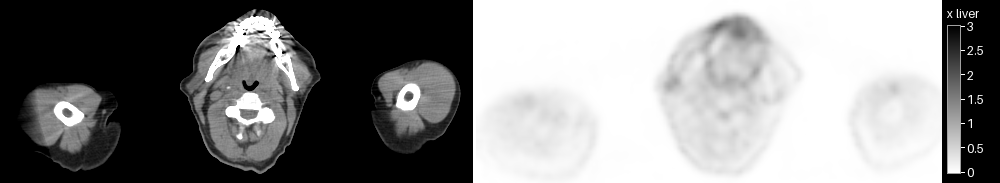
FDG PET/CT, axial slice; left: CT; right: PET, darker meaning more uptake.
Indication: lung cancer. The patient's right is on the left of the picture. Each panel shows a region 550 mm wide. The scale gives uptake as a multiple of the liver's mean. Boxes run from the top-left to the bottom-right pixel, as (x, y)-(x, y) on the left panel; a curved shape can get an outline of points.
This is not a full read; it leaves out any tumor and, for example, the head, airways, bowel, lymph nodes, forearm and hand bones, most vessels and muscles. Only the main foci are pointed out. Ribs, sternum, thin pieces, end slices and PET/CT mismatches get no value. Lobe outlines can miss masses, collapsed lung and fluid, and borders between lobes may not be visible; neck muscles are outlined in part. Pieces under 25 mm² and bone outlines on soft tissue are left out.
Level of the upper cervical spine.
Left humerus, (397, 83)-(419, 109), about 0.4 x liver. Right humerus, (54, 101)-(82, 125), about 0.4 x liver. Cervical vertebrae (parts of two levels): (243, 93)-(256, 99) and (226, 98)-(273, 123).
Focal uptake at the level of the upper neck, over 4 cm in front of the spine, near the midline, at (240, 21)-(257, 31): up to 1.8 x liver. There is a focus of increased uptake at the level of the upper neck, over 4 cm in front of the spine (up to 1.6 x liver), at (259, 20)-(272, 37).